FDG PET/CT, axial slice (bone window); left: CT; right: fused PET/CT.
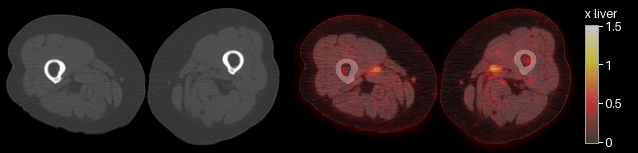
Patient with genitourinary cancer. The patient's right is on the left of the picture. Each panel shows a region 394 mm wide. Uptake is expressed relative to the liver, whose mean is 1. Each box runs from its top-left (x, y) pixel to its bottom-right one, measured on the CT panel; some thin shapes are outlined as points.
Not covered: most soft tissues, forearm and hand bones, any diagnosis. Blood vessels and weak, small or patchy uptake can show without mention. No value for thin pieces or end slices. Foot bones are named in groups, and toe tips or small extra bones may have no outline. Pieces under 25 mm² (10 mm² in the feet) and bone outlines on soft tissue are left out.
The slice passes through the thighs.
Left femur (222, 49) to (244, 74): mean uptake 0.3 times the liver's. Right femur, (43, 58) to (65, 83), mean uptake 0.2 times the liver's.